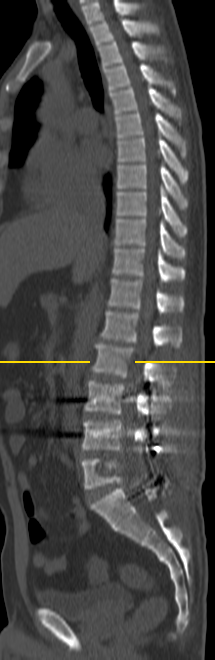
The yellow line on this side view shows where the following axial slice lies.
Level: L2.
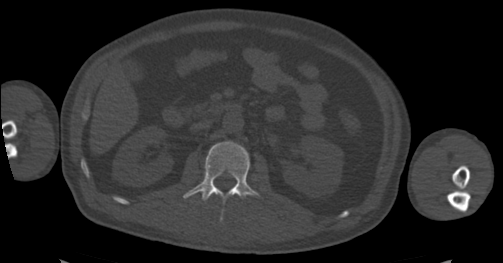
Transverse CT slice, bone window.
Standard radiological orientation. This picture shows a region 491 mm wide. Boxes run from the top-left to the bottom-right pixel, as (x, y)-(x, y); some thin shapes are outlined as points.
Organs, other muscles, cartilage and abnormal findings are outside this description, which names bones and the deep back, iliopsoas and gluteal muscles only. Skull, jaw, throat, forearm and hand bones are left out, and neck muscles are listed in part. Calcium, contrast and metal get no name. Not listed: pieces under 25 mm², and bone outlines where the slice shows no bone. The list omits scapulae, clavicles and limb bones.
The L2 vertebra is at (184, 141)-(257, 199). Left rib 12: (340, 212)-(348, 217). The right rib 11 is at (81, 158)-(88, 175). Right rib 12: (112, 196)-(128, 203). Left paraspinal muscles at (228, 199)-(308, 240). The right paraspinal muscles are at (134, 198)-(219, 234). Left psoas muscle at (252, 153)-(268, 188). Right psoas muscle: (183, 153)-(199, 185).